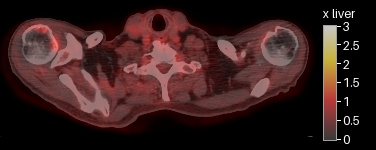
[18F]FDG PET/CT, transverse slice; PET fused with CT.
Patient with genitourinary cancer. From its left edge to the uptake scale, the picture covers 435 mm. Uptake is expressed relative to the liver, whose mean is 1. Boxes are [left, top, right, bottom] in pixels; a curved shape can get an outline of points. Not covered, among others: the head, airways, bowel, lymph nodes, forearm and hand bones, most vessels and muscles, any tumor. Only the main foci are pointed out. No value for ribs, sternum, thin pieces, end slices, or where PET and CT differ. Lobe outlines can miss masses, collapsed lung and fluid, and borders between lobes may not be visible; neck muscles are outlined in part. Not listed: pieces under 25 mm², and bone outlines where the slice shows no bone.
The slice passes through the thoracic inlet.
The left thyroid lobe is at [169, 24, 176, 37]. Right thyroid lobe: [140, 23, 148, 37]. Left deep back muscles [169, 75, 189, 98]: mean uptake 0.5 times the liver's. Right deep back muscles [136, 77, 158, 98]: mean uptake 0.6 times the liver's. Left clavicle [218, 39, 238, 60]: mean uptake 0.4 times the liver's. The right clavicle is at [86, 32, 102, 47], mean uptake 0.4 times the liver's. Left humerus, [261, 26, 298, 65], mean uptake 0.2 times the liver's. The right humerus is at [22, 24, 58, 64], mean uptake 0.3 times the liver's. Left scapula, outline 248,43 250,43 247,47 250,53 263,60 264,64 262,66 255,65 251,58 239,61 238,54 and [251, 78, 269, 96], mean uptake 0.3 times the liver's. Right scapula, [59, 71, 108, 115] and [50, 33, 82, 68], mean uptake 0.4 times the liver's. Vertebrae (parts of two levels) [148, 45, 176, 60] and outline 151,60 158,61 155,67 162,75 170,70 172,64 169,62 173,60 189,64 194,70 172,73 166,82 168,100 165,100 162,97 161,83 155,76 135,74 137,68 148,65: mean uptake 0.5 times the liver's. Right rib at [124, 64, 136, 71]. The left rib is at [190, 61, 200, 68].